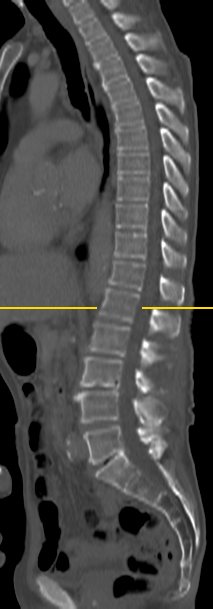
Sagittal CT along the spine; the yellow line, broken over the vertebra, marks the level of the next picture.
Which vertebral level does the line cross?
The line crosses the L1 vertebral body.
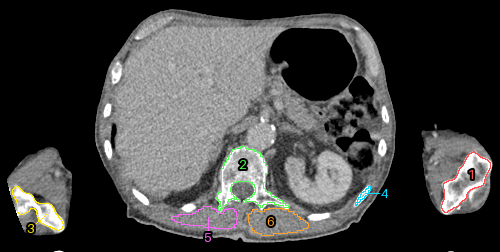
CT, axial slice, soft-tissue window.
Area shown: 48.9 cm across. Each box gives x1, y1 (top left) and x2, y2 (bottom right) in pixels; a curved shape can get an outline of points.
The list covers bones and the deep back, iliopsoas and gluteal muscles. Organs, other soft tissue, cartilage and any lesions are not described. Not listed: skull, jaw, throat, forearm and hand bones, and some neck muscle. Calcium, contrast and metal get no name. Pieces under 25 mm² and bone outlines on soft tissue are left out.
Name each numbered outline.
1: left humerus
2: L1 vertebra
3: right humerus
4: left 11th rib
5: right deep back muscles
6: left deep back muscles
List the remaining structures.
Left 9th rib: x1=381 y1=106 x2=388 y2=121
Left 10th rib: x1=378 y1=140 x2=385 y2=155
Left 12th rib: x1=309 y1=213 x2=328 y2=219
Right 8th rib: x1=112 y1=71 x2=120 y2=82
Right 9th rib: x1=104 y1=103 x2=110 y2=116
Right 10th rib: x1=104 y1=140 x2=111 y2=156
Right 11th rib: x1=132 y1=189 x2=146 y2=204
Right 12th rib: x1=181 y1=205 x2=194 y2=210